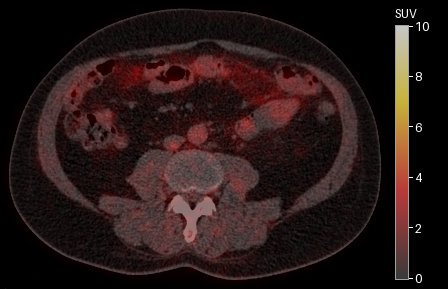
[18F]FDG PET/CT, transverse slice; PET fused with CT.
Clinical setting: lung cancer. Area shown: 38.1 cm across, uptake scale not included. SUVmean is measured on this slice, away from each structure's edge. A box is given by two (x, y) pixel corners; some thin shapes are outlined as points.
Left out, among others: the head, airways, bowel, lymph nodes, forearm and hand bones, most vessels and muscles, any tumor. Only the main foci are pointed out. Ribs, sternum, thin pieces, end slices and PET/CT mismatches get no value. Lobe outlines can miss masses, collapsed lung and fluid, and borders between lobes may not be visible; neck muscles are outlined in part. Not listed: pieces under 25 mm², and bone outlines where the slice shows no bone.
The slice passes through the abdomen.
Anatomy and uptake:
Aorta: (187, 124)-(206, 143); SUVmean 2.0
Inferior vena cava: (163, 134)-(183, 147)
Left deep back muscles: (200, 207)-(262, 254); SUVmean 0.8
Right deep back muscles: (117, 208)-(182, 252); SUVmean 0.8
Left psoas: (224, 156)-(256, 197); SUVmean 1.0
Right psoas: (132, 150)-(166, 197); SUVmean 0.9
Vertebrae (parts of two levels): (169, 196)-(180, 209) and (204, 198)-(214, 210) and (174, 201)-(211, 241); SUVmean 1.1